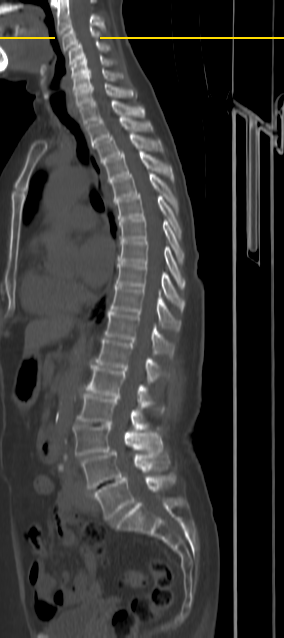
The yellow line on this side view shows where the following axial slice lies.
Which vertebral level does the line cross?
Level: C3.
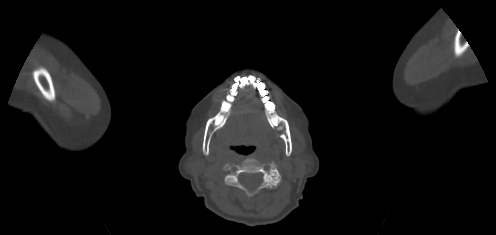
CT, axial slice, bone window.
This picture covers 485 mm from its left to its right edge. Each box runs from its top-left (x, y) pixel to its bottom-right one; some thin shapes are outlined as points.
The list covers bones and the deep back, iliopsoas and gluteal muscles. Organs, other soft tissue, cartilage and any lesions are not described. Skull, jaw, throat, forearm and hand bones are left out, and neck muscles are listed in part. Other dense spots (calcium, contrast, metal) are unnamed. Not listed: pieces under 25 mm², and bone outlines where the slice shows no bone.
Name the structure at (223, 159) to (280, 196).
C3.
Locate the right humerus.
At (32, 65) to (55, 101).
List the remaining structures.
Left humerus: (453, 34) to (467, 56)